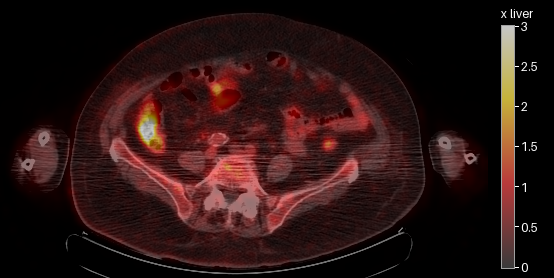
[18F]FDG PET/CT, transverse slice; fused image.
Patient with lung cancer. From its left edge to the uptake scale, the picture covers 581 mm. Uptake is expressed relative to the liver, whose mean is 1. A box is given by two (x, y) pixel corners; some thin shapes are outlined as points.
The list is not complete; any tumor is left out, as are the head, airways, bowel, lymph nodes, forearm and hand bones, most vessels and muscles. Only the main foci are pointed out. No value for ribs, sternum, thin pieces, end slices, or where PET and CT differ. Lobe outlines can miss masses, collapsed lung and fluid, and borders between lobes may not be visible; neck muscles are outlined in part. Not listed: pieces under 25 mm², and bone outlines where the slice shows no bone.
Lower abdomen, at the iliac crests.
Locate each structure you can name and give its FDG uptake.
| Structure | Location | Uptake |
|---|---|---|
| left common iliac artery | (245, 144)-(255, 155) | - |
| right iliac artery | (208, 133)-(228, 146) | - |
| left common iliac vein | (229, 146)-(248, 157) | - |
| right common iliac vein | (205, 147)-(215, 158) | - |
| left deep back muscles | (236, 218)-(264, 236) | mean uptake 0.3 times the liver's |
| right deep back muscles | (191, 201)-(223, 232) | mean uptake 0.4 times the liver's |
| left gluteus medius | outline (341, 183) (346, 184) (347, 189) (338, 199) (297, 217) (289, 217) (301, 203) | mean uptake 0.3 times the liver's |
| right gluteus medius | outline (119, 163) (137, 170) (161, 188) (170, 197) (172, 206) (123, 177) (117, 168) | mean uptake 0.4 times the liver's |
| left psoas | (266, 156)-(290, 180) | mean uptake 0.5 times the liver's |
| right psoas | (179, 151)-(204, 171) | mean uptake 0.5 times the liver's |
| left ilium | outline (351, 159) (357, 163) (355, 179) (338, 183) (305, 198) (287, 213) (280, 225) (272, 231) (269, 230) (267, 216) (283, 196) (321, 185) | mean uptake 0.8 times the liver's |
| right ilium | outline (115, 138) (119, 138) (146, 166) (181, 185) (183, 194) (191, 205) (185, 221) (178, 215) (175, 202) (164, 188) (124, 160) (113, 159) (110, 147) | mean uptake 0.8 times the liver's |
| sacrum | (185, 186)-(192, 193) | - |
| vertebra | (195, 156)-(266, 216) | mean uptake 1.0 times the liver's |
Further areas of uptake in the abdomen or pelvis: (139, 115)-(155, 143); peak over 3 x liver, where the scale ends.